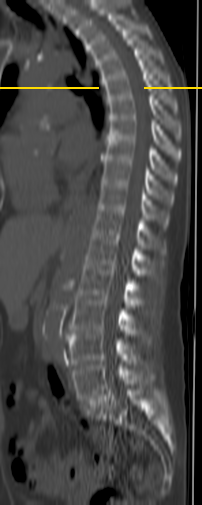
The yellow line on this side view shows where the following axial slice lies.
The slice is at T6.
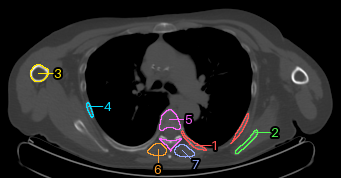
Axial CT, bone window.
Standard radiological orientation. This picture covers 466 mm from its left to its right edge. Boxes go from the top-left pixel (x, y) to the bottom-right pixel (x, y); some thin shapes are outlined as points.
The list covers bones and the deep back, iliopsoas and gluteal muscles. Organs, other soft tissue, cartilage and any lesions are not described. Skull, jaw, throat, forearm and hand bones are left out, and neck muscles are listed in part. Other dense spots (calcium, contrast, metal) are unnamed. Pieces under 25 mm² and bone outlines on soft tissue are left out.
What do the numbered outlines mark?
1: left rib 7
2: left scapula
3: right humerus
4: right rib 6
5: T6
6: right paraspinal muscles
7: left paraspinal muscles
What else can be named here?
Part of T7: (175, 136) to (180, 139)
Left rib 3: (226, 30) to (234, 34)
Left rib 4: (242, 44) to (249, 51)
Left rib 5: (251, 62) to (256, 72)
Left rib 6: (251, 82) to (255, 96)
Right rib 2: (121, 30) to (129, 34)
Right rib 3: (86, 48) to (95, 56)
Right rib 4: (80, 64) to (85, 73)
Right rib 5: (81, 81) to (85, 91)
Right rib 7: outline (158, 131) (159, 133) (155, 139) (146, 147) (132, 151) (118, 149) (105, 138) (105, 136) (107, 136) (126, 147) (135, 147) (151, 140)
Sternum: (153, 23) to (176, 32)
Left humerus: (291, 66) to (308, 84)
Right scapula: outline (77, 119) (81, 120) (86, 129) (97, 142) (107, 150) (106, 151) (103, 150) (91, 137) (80, 131) (75, 126) (74, 122)